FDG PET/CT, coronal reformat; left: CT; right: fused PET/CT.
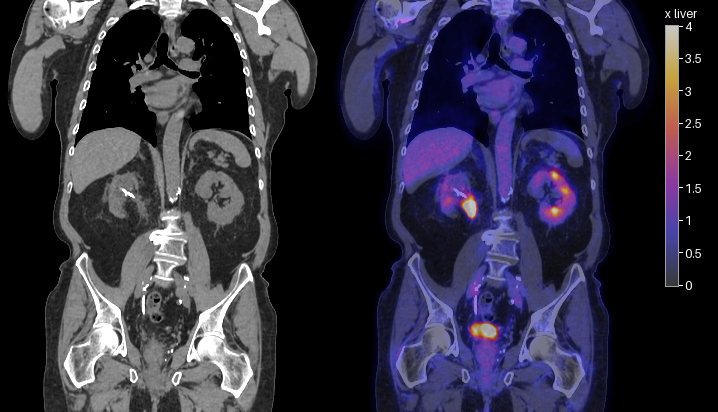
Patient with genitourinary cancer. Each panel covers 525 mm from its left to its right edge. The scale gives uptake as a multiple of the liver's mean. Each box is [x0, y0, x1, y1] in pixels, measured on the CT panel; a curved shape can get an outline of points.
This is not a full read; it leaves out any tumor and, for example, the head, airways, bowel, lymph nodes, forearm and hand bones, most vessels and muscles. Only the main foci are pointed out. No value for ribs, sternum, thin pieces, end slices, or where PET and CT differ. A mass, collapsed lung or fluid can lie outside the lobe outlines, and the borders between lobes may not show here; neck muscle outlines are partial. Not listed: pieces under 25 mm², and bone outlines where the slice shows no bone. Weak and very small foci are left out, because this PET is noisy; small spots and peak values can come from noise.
The plane lies in the middle of the trunk.
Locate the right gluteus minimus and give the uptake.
Outline 86,286 96,302 96,314 89,330 82,338 74,342 75,336 78,335 85,323 89,310 85,291; about 0.5 x liver.
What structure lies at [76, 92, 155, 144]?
Lower lobe of the right lung, about 0.4 x liver.
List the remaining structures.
Portal or splenic vein: [208, 152, 213, 157]
Pancreas: [213, 157, 226, 168]
Right iliac vein: outline 149,265 154,265 154,269 151,271 148,281 136,298 135,292 138,283; about 1.1 x liver
Aorta: [163, 110, 183, 201] and [176, 37, 194, 53]; about 1.1 x liver
Left adrenal: [188, 158, 195, 171]
Right gluteus medius: [61, 270, 84, 346]; about 0.5 x liver
Lower lobe of the left lung: [189, 88, 249, 137]; about 0.2 x liver
Left ischium: [171, 371, 180, 385]
Left iliac artery: [184, 277, 192, 295]
Left gluteus medius: [234, 283, 256, 346]; about 0.5 x liver
Left ribs: [190, 0, 206, 3] and [222, 18, 231, 24] and [234, 34, 239, 42] and [240, 50, 246, 58] and [243, 67, 248, 75] and [246, 88, 252, 97] and [249, 106, 254, 115] and [249, 125, 254, 134] and [255, 148, 259, 157] and [259, 180, 262, 190]
Left kidney: [195, 172, 242, 225]; about 1.8 x liver
Pulmonary artery: [132, 72, 159, 84] and [180, 60, 198, 71]; about 1.0 x liver
Liver: [72, 128, 140, 193]; here 1.1 times the whole liver's mean
Right ribs: [130, 0, 155, 8] and [107, 18, 118, 25] and [99, 31, 105, 39] and [93, 44, 99, 53] and [89, 62, 96, 69] and [84, 81, 90, 90] and [79, 100, 86, 109] and [73, 123, 78, 134] and [69, 147, 72, 154] and [67, 182, 71, 191]
Right adrenal: [138, 150, 144, 159]
Left iliac bone and acetabulum: outline 243,262 248,265 252,281 248,281 238,290 225,309 221,324 224,338 222,341 208,339 201,342 197,347 201,358 199,360 193,358 187,361 191,339 199,322 199,315 206,309 212,308 232,291 237,282 238,270; about 0.5 x liver
Left gluteus maximus: [229, 408, 236, 411]
Left atrium: [149, 81, 179, 106]; about 1.0 x liver
Left femur: [197, 336, 252, 398]; about 0.3 x liver
Right ischiopubic ramus and ischium: [130, 368, 137, 382]
Spleen: [189, 129, 250, 166]
Left gluteus minimus: [225, 304, 236, 348]; about 0.3 x liver
Right humerus: [44, 0, 69, 25]; about 0.4 x liver
Right kidney: [108, 173, 137, 217]; about 1.2 x liver
Vertebrae (parts of five levels): [160, 0, 181, 14] and [167, 15, 177, 18] and [167, 217, 182, 234] and [157, 236, 185, 259] and [155, 258, 178, 279]; about 0.7 x liver
Right iliac bone and acetabulum: outline 83,252 87,254 88,272 92,283 102,295 106,296 110,302 119,308 120,322 125,336 125,355 114,354 120,342 117,342 109,332 95,330 97,328 93,324 97,319 97,302 78,265 75,264; about 0.5 x liver
Right femur: [64, 328, 118, 388]; about 0.3 x liver
Left iliac vein: [173, 271, 189, 307]; about 1.0 x liver
Upper lobe of the left lung: [182, 13, 244, 93]; about 0.3 x liver
Middle lobe of the right lung: [88, 81, 131, 97]; about 0.2 x liver
Left iliopsoas muscle: outline 188,218 198,232 207,255 208,288 213,289 217,284 225,286 232,276 236,274 236,282 231,291 212,307 199,308 191,288 190,274 187,269 189,260; about 0.3 x liver
Right scapula: [68, 0, 98, 22]; about 0.7 x liver
Left scapula: outline 263,0 277,0 265,10 262,16 262,22 269,28 269,34 260,34 254,16 237,6 238,4 245,9 256,12; about 0.5 x liver
Upper lobe of the right lung: [91, 13, 158, 86]; about 0.3 x liver
Right iliopsoas muscle: outline 143,233 147,233 152,245 148,263 125,301 121,305 115,304 99,291 93,281 92,274 96,274 97,278 108,286 118,286 127,255 133,243; about 0.4 x liver
On PET there is increased uptake at [214, 207, 230, 216], [219, 170, 228, 181] and [228, 186, 237, 197], in or next to the left kidney (brightest of these: peak above the display maximum of 4 x liver).
Further areas of uptake in the abdomen or pelvis: [138, 323, 165, 339] and [128, 194, 144, 219]; brightest of these: peak above the display maximum of 4 x liver.